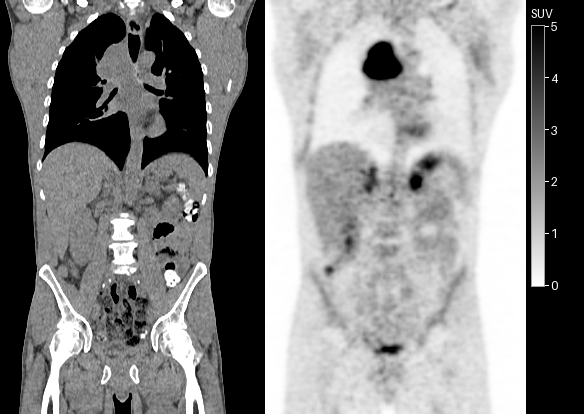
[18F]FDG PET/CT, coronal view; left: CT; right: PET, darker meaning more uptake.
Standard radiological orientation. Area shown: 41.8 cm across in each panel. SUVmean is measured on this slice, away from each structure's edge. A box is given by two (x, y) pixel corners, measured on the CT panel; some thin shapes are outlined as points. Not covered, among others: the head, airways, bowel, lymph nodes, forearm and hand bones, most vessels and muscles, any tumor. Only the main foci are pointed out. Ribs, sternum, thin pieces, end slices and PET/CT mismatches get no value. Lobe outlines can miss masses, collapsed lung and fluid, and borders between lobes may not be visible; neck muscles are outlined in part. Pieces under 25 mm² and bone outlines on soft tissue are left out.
The plane lies in the middle of the trunk.
Left adrenal gland, (145, 176)-(154, 192), no mean, as the focus overlaps it. Urinary bladder, (104, 339)-(134, 355), peak over SUV 5, where the scale ends. Right kidney (70, 208)-(94, 256): SUVmean about 2.6. The liver is at (43, 142)-(111, 258), SUVmean about 1.9. The left lower lobe is at (141, 105)-(207, 173), SUVmean about 0.6. Right lower lobe, (43, 96)-(128, 168), SUVmean about 0.4. Right middle lobe: (90, 97)-(94, 98). The left upper lobe is at (145, 13)-(204, 108), SUVmean about 0.5. Right upper lobe (51, 15)-(124, 102): SUVmean about 0.4. Pancreas at (167, 185)-(173, 188). Spleen (169, 154)-(204, 198): SUVmean about 1.8. The stomach is at (150, 155)-(171, 175), SUVmean about 3.9; in or next to it: peak over SUV 5, where the scale ends. Myocardium at (150, 120)-(164, 134). Left atrium (123, 97)-(143, 113): SUVmean about 1.8. The aorta is at (125, 137)-(143, 196) and (139, 52)-(154, 65), SUVmean about 1.6. Left iliac artery: (138, 274)-(145, 286) and (147, 305)-(151, 312). The right iliac artery is at (102, 279)-(110, 287) and (94, 302)-(98, 308). The left external iliac vein is at (147, 311)-(152, 321). Left iliac vein at (128, 274)-(136, 280). Right external iliac vein: (92, 309)-(98, 317). The right iliac vein is at (105, 268)-(110, 278). Inferior vena cava: (104, 174)-(111, 196). Pulmonary artery at (146, 75)-(161, 85). Left gluteus medius, (195, 281)-(212, 332), SUVmean about 0.9. The right gluteus medius is at (29, 290)-(44, 334), SUVmean about 0.7. The left gluteus minimus is at (186, 287)-(202, 338), SUVmean about 1.1. Right gluteus minimus, (45, 283)-(56, 329), SUVmean about 0.8. The left iliopsoas is at outline (139, 223) (143, 223) (148, 244) (159, 266) (165, 291) (168, 292) (178, 285) (186, 275) (190, 274) (187, 284) (173, 304) (164, 314) (159, 316) (153, 314) (148, 288) (139, 265), SUVmean about 1.1. The right iliopsoas is at outline (101, 219) (105, 225) (104, 269) (96, 297) (89, 307) (89, 312) (86, 316) (81, 316) (76, 312) (76, 309) (64, 293) (57, 280) (57, 275) (73, 287) (79, 287) (84, 270) (92, 258) (97, 229), SUVmean about 1.1. Left ilium and acetabulum, outline (197, 262) (204, 264) (206, 273) (193, 285) (184, 309) (184, 317) (182, 318) (185, 324) (184, 329) (181, 331) (174, 329) (162, 334) (157, 339) (157, 349) (153, 349) (152, 341) (150, 340) (152, 326) (158, 318) (166, 315) (174, 306) (194, 273), SUVmean about 1.7. Left pubic bone, (129, 363)-(137, 383), SUVmean about 1.7. Right ilium and acetabulum outline (45, 264) (58, 283) (72, 310) (84, 318) (88, 324) (91, 336) (90, 344) (86, 351) (83, 349) (84, 339) (82, 336) (74, 331) (59, 331) (57, 327) (61, 319) (61, 309) (57, 304) (52, 288) (39, 274) (39, 270): SUVmean about 1.6. Right inferior pubic (ischiopubic) ramus, (101, 365)-(110, 383), SUVmean about 1.4. Left clavicle: (172, 0)-(181, 6). The right clavicle is at (77, 0)-(86, 6). Left femur (160, 330)-(203, 413): SUVmean about 0.7. Right femur, (41, 328)-(82, 413), SUVmean about 0.8. Left humerus (208, 0)-(234, 16): SUVmean about 0.6. Right humerus (23, 0)-(52, 14): SUVmean about 0.7. Left scapula: (228, 82)-(229, 89). The vertebrae (parts of five levels) are at (125, 0)-(138, 3) and (128, 4)-(135, 6) and (111, 219)-(132, 239) and (110, 244)-(135, 263) and (130, 268)-(133, 271) and (117, 272)-(121, 273), SUVmean about 2.1. Right ribs at (87, 13)-(97, 23) and (70, 32)-(77, 38) and (59, 47)-(64, 53) and (52, 62)-(56, 68) and (48, 77)-(52, 87) and (45, 96)-(49, 106) and (43, 114)-(47, 126) and (40, 135)-(44, 147) and (37, 159)-(40, 169) and (40, 189)-(44, 198). Left ribs at (163, 11)-(173, 20) and (185, 32)-(190, 38) and (195, 51)-(199, 57) and (200, 64)-(206, 74) and (204, 84)-(207, 93) and (205, 103)-(210, 113) and (207, 122)-(210, 134) and (207, 140)-(210, 153) and (208, 163)-(211, 175) and (202, 195)-(204, 203).
Increased uptake in or close to the urinary bladder lies at (115, 347)-(133, 353); peak over SUV 5, where the scale ends. Increased uptake in or close to the right kidney lies at (82, 238)-(85, 244); peak SUV 4.4 in this picture.
An area of increased uptake lies in the chest, right of the midline, next to the right upper lobe, covering (97, 41)-(138, 81); peak over SUV 5, where the scale ends. There is a focus of increased uptake over the left adrenal gland (peak over SUV 5, where the scale ends), at (145, 174)-(156, 190). Focal uptake over the inferior vena cava, at (101, 185)-(105, 190): peak SUV 4.5 in this picture.
There is also increased uptake at (105, 169)-(107, 175) (peak SUV 4.2 in this picture).